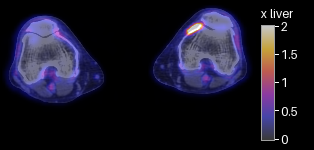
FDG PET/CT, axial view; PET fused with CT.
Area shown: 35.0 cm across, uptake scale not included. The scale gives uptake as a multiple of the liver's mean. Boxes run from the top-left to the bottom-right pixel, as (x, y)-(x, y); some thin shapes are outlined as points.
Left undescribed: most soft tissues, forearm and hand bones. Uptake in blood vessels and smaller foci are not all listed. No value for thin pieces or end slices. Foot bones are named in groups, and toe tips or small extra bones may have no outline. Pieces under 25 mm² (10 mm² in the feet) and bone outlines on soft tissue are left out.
Knee region.
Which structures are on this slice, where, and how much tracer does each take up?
Outlined structures:
Left femur: (178, 25)-(238, 74); mean uptake 0.1 times the liver's outside the focus
Right femur: (18, 32)-(78, 84); mean uptake 0.1 times the liver's
Left patella: (201, 12)-(231, 28); mean uptake 0.2 times the liver's
Right patella: (27, 19)-(57, 35); mean uptake 0.3 times the liver's
Focal uptake at the edge of the left femur, at (186, 22)-(203, 35): peak over 2 x liver, where the scale ends. Blood vessels and other physiologic uptake can look like this, as can disease.